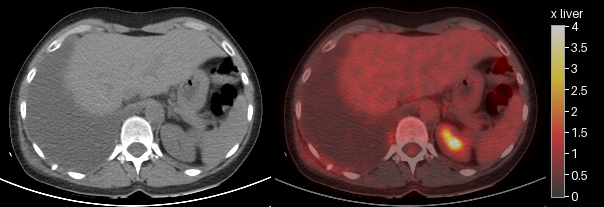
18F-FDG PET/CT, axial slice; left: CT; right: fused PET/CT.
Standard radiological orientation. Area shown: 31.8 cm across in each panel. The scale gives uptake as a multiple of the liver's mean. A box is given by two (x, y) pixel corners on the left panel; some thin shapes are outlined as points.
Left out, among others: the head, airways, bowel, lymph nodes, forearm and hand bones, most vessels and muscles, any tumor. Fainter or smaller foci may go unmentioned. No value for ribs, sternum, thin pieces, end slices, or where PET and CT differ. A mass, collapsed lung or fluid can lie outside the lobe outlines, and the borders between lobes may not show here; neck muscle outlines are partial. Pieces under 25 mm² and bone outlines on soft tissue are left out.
Abdomen.
Structures:
- Left adrenal: (167, 110)-(175, 117)
- Left kidney: (161, 124)-(195, 160); about 2.2 x liver
- Liver: (57, 29)-(219, 115); here 1.0 times the whole liver's mean
- Pancreas: (179, 107)-(200, 123)
- Spleen: (188, 96)-(246, 163); about 0.9 x liver
- Stomach with its contents: (178, 68)-(209, 110); about 0.7 x liver
- Aorta: (144, 102)-(163, 122); about 1.0 x liver
- IVC: (125, 91)-(136, 97)
- Left paraspinal muscles: (142, 161)-(184, 185); about 0.3 x liver
- Right paraspinal muscles: (91, 162)-(134, 185); about 0.3 x liver
- Vertebra: (118, 117)-(155, 172); about 1.0 x liver
- Right ribs: (48, 41)-(58, 51) and (27, 68)-(35, 81) and (21, 101)-(24, 117) and (33, 143)-(42, 157) and (108, 145)-(121, 159) and (68, 172)-(83, 178)
- Left ribs: (223, 42)-(234, 55) and (242, 73)-(248, 83) and (248, 105)-(252, 119) and (152, 144)-(162, 156) and (226, 145)-(238, 156) and (185, 170)-(200, 174)
On PET there is increased uptake at (167, 129)-(186, 150), in or next to the left kidney (peak above the display maximum of 4 x liver).